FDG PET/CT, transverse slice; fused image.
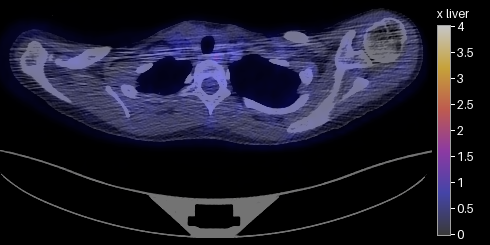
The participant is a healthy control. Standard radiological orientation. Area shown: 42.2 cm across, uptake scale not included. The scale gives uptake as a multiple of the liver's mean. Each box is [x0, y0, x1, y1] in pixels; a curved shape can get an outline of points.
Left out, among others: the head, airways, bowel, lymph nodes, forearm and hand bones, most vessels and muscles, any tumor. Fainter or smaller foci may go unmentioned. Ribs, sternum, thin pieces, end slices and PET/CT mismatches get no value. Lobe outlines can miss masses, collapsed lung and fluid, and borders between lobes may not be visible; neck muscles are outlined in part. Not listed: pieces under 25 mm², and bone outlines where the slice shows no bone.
Level of the thoracic inlet.
Outlined structures:
- Left upper lobe: [231, 58, 295, 104]; mean uptake 0.2 times the liver's
- Right upper lobe: [144, 59, 187, 91]; mean uptake 0.2 times the liver's
- Left thyroid lobe: [206, 31, 221, 40]
- Right thyroid lobe: [193, 31, 205, 41]
- Left deep back muscles: [216, 100, 243, 124]; mean uptake 0.4 times the liver's
- Right deep back muscles: [173, 97, 206, 121]; mean uptake 0.4 times the liver's
- Left clavicle: [284, 32, 311, 44]
- Right clavicle: [47, 47, 110, 69]; mean uptake 0.4 times the liver's
- Left humerus: [363, 18, 406, 63]; mean uptake 0.1 times the liver's
- Left scapula: outline 350,30 355,32 351,46 355,50 364,50 373,65 351,69 343,78 341,90 351,84 353,77 363,78 368,84 337,100 330,116 322,123 297,132 290,131 289,126 294,121 315,110 329,94 337,69 335,57 343,37; mean uptake 0.4 times the liver's
- Right scapula: outline 32,42 37,42 47,53 42,73 66,100 46,90 23,71 21,59 and [107, 88, 127, 115]; mean uptake 0.2 times the liver's
- Vertebrae (parts of two levels): [195, 60, 221, 73] and outline 219,68 225,76 229,95 221,99 211,113 197,95 179,95 179,91 195,81 195,76 214,73
- Right ribs: [136, 64, 152, 72] and [187, 75, 192, 80] and [121, 85, 135, 96]
- Left ribs: [270, 59, 288, 66] and [299, 70, 311, 83] and outline 303,94 308,94 305,103 285,113 264,112 247,106 244,102 245,99 249,99 272,110 281,110 291,107